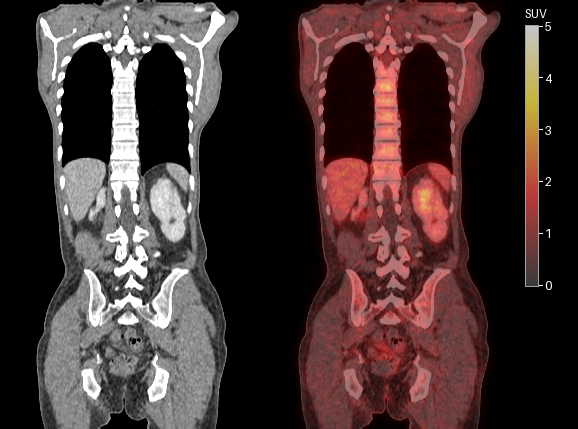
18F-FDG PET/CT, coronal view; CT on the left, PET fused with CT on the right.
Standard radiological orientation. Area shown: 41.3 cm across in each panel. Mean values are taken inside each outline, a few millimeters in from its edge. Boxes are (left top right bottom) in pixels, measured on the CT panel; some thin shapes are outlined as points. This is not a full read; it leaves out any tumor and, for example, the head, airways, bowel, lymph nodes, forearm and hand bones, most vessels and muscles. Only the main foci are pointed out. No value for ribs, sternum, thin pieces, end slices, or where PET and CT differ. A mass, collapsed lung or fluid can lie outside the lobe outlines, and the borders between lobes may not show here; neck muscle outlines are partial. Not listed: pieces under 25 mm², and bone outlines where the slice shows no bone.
The plane lies in the back part of the trunk.
The left kidney is at (149 178 184 241), SUVmean 1.9. The right kidney is at (99 189 103 199). Liver, (64 157 105 220), SUVmean 1.8. The left lower lobe is at (135 62 188 173), SUVmean 0.3. The right lower lobe is at (61 56 111 164), SUVmean 0.3. Left upper lobe, (142 45 181 68), SUVmean 0.3. Right upper lobe (69 45 103 66): SUVmean 0.3. The spleen is at (167 163 186 188), SUVmean 1.7. Left deep back muscles (129 13 148 42): SUVmean 1.0. Right deep back muscles (96 255 123 295) and (102 15 122 40): SUVmean 0.9. Left gluteus maximus (170 305 212 428): SUVmean 0.7. Right gluteus maximus, (45 298 81 428), SUVmean 0.7. The left gluteus medius is at (173 277 197 312), SUVmean 0.7. Right gluteus medius (76 277 89 304): SUVmean 0.8. Left psoas: outline 141,189 143,191 145,207 147,208 148,222 146,222 146,219 142,213 143,202 140,192. The right psoas is at (106 193 111 229). Left ilium outline 174,268 186,271 174,281 171,287 168,321 164,327 160,327 157,321 158,315 152,306 152,300 159,293 167,275: SUVmean 1.3. Left hip bone (148 367 167 400) and (151 356 156 364): SUVmean 1.0. Right ilium (85 270 105 325): SUVmean 1.3. Right ischium, (82 369 99 398), SUVmean 0.8. Sacrum outline 129,292 132,298 141,300 142,305 148,303 148,312 151,315 156,315 156,325 140,314 129,301 125,302 119,310 113,312 100,325 101,313 108,308 109,303 114,305 115,300 123,302 and (118 313 137 323): SUVmean 1.2. Left scapula, outline 213,11 220,13 223,21 209,40 201,47 201,80 196,104 195,96 201,66 200,54 198,47 184,40 182,36 195,43 201,41 207,33, SUVmean 0.8. Right scapula, outline 41,19 46,22 52,36 62,37 64,41 74,30 68,42 63,42 61,38 56,43 53,80 54,45 51,39 43,33, SUVmean 0.9. Vertebrae (parts of 16 levels) (123 15 126 20) and (123 26 127 33) and (106 32 110 36) and (144 34 147 38) and (118 36 131 46) and (112 45 123 53) and (127 47 140 53) and (113 62 133 76) and (113 79 133 93) and (113 94 134 106) and (113 109 136 123) and (113 126 136 140) and (111 142 137 158) and (111 161 138 179) and (111 182 120 199) and (127 182 137 198) and (134 204 137 213) and (115 206 119 214) and (132 225 148 241) and (106 227 127 258) and (135 245 137 256) and (115 245 120 259) and (139 245 147 261) and (116 255 143 276) and (114 268 115 273) and (143 268 145 276) and (126 275 140 287): SUVmean 1.9. The right ribs are at outline 95,34 100,34 100,36 95,40 84,42 83,44 75,46 74,48 75,43 79,39 81,39 82,37 94,36 and (102 43 111 50) and (62 56 70 65) and (111 56 115 68) and (59 73 64 81) and (57 88 62 96) and (57 105 60 115) and (59 124 62 132) and (59 146 61 158) and (60 176 64 186) and (65 204 67 213). The left ribs are at (160 37 171 42) and (142 47 149 51) and (175 52 184 61) and (132 58 137 70) and (184 67 189 78) and (185 84 191 95) and (187 101 191 111) and (188 120 191 132) and (188 142 192 156) and (189 174 192 188) and (187 202 190 211).